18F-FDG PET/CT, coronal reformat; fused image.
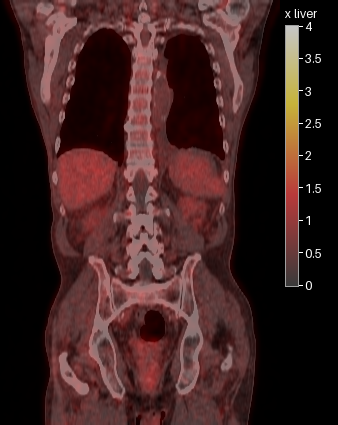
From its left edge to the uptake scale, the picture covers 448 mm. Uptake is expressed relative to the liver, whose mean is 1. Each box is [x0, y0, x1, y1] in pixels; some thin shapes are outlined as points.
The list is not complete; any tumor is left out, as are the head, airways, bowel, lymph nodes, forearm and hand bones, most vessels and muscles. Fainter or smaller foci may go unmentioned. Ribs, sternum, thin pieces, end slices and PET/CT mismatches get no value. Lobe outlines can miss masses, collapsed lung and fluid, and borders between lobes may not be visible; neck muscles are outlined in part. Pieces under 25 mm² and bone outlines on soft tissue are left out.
The plane lies in the back part of the trunk.
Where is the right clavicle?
At [59, 0, 74, 5].
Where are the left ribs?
Outline 168,19 173,19 174,22 182,22 183,25 195,25 196,28 201,28 204,36 202,33 196,33 195,30 188,30 187,27 170,27 169,30 166,30 and [157, 37, 162, 43] and [205, 44, 214, 55] and [154, 50, 157, 58] and [213, 62, 219, 74] and [214, 78, 220, 90] and [217, 97, 223, 105] and [219, 116, 224, 127] and [224, 141, 228, 152] and [224, 172, 228, 180] and [220, 203, 223, 215].
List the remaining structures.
Right paraspinal muscles: [119, 0, 137, 21]; about 0.7 x liver
Right humerus: [37, 0, 52, 15]
Right gluteus minimus: outline 90,316 91,316 91,324 90,327 88,328 87,340 85,341 85,343 83,344 83,346 78,346 79,341 81,340 81,337 83,336 83,334 86,333 87,328 89,327 89,319
Left humerus: [225, 0, 248, 21]; about 0.3 x liver
Left femur: [221, 350, 231, 371]
Right kidney: [82, 209, 100, 230]
Lower lobe of the left lung: [166, 56, 224, 158]; about 0.3 x liver
Sacrum: [111, 275, 181, 315]; about 0.6 x liver
Left gluteus medius: [194, 262, 231, 333]; about 0.4 x liver
Upper lobe of the right lung: [75, 28, 129, 83]; about 0.2 x liver
Liver: [58, 150, 115, 211]; mean uptake on this slice 1.0 times the whole liver's mean
Left paraspinal muscles: [147, 0, 163, 18]; about 0.7 x liver
Left pelvic bone: [175, 253, 202, 393]; about 0.4 x liver
Vertebrae (parts of 17 levels): [139, 0, 146, 11] and [138, 12, 149, 24] and [123, 19, 141, 33] and [148, 19, 165, 33] and [135, 34, 154, 52] and [133, 53, 151, 68] and [131, 69, 151, 83] and [131, 84, 150, 96] and [130, 97, 149, 111] and [126, 112, 149, 127] and [125, 128, 151, 146] and [127, 147, 153, 165] and [127, 166, 153, 180] and [127, 187, 134, 199] and [146, 187, 157, 199] and outline 130,203 132,203 135,216 139,216 140,212 141,216 149,216 148,203 151,203 155,209 168,209 168,215 153,216 151,219 151,233 149,233 144,224 140,224 137,233 133,233 133,225 130,218 121,218 120,221 114,221 115,212 124,212 125,209 129,208 and outline 154,222 156,222 161,231 161,233 155,234 155,240 157,241 155,252 152,252 146,243 141,243 135,255 132,249 133,237 127,236 126,233 128,225 131,225 134,241 139,240 142,231 147,234 148,240 151,241 152,237 155,236 and outline 127,244 131,244 131,249 135,256 138,256 139,253 150,253 151,256 155,256 158,252 158,244 162,244 163,249 162,252 158,253 157,265 153,265 153,262 146,255 139,259 137,265 134,265 132,256 128,255 127,252 and [115, 259, 138, 277] and [152, 259, 175, 277]; about 0.7 x liver
Right scapula: outline 49,0 58,0 60,5 69,12 70,16 75,16 77,24 74,27 70,27 61,37 58,55 50,78 49,99 48,102 43,102 41,84 45,68 45,41 49,33 46,19 51,15 53,8; about 0.5 x liver
Aorta: [152, 72, 171, 127]; about 0.6 x liver
Right gluteus medius: [56, 266, 95, 343]; about 0.5 x liver
Spleen: [169, 150, 223, 199]; about 0.8 x liver
Lower lobe of the right lung: [58, 69, 129, 165]; about 0.3 x liver
Right femur: outline 62,353 66,353 66,365 69,366 74,377 81,384 86,384 87,393 76,393 74,387 66,383 62,377 59,365 59,356
Left clavicle: [199, 0, 220, 8]
Upper lobe of the left lung: [164, 31, 207, 58]; about 0.3 x liver
Left gluteus maximus: [232, 306, 246, 358]; about 0.4 x liver
Right iliac bone, acetabulum and ischium: [89, 256, 124, 399]; about 0.5 x liver
Left gluteus minimus: [205, 328, 208, 330]
Left kidney: [184, 200, 204, 215]
Right ribs: outline 108,22 121,22 121,24 122,25 123,25 123,27 122,28 122,30 120,30 120,28 119,27 99,27 98,28 98,30 92,30 91,31 91,33 85,33 84,34 84,36 84,34 85,33 85,31 86,31 87,30 87,28 95,28 96,27 96,25 107,25 108,24 and [124, 34, 132, 40] and [74, 44, 83, 52] and [132, 47, 135, 55] and [68, 62, 74, 71] and [66, 78, 73, 86] and [63, 94, 69, 102] and [59, 112, 64, 124] and [55, 137, 59, 152] and [53, 172, 56, 183] and [60, 206, 64, 215]
Left scapula: outline 221,0 225,0 223,6 225,15 229,19 233,19 234,22 239,22 237,40 233,50 233,61 236,74 242,84 242,96 236,111 233,108 235,81 222,37 217,30 213,30 212,27 206,27 203,21 205,12 211,12 212,9 219,5; about 0.5 x liver